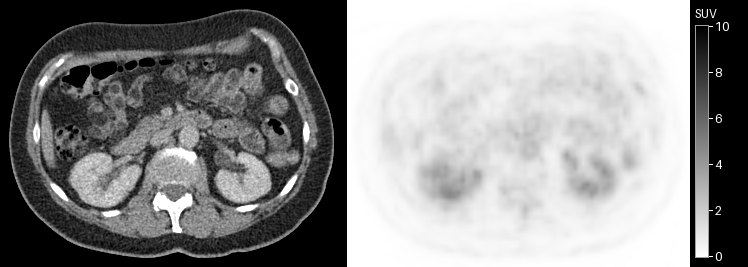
FDG PET/CT, axial slice; CT on the left, PET in inverted gray scale on the right.
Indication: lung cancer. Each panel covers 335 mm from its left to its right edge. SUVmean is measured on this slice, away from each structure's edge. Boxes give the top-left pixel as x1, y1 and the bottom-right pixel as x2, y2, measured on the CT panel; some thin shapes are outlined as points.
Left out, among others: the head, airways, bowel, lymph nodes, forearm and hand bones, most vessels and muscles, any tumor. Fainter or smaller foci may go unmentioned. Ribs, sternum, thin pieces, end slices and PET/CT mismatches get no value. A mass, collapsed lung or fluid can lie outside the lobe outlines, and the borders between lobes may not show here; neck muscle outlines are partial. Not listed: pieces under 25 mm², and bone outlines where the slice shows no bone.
The slice passes through the abdomen.
[{"structure": "left kidney", "location": "x1=214 y1=151 x2=270 y2=201", "uptake": "SUVmean 3.0"}, {"structure": "right kidney", "location": "x1=69 y1=153 x2=141 y2=206", "uptake": "SUVmean 3.0"}, {"structure": "liver", "location": "x1=42 y1=110 x2=53 y2=166"}, {"structure": "pancreas", "location": "x1=136 y1=114 x2=164 y2=135", "uptake": "SUVmean 1.4"}, {"structure": "aorta", "location": "x1=179 y1=127 x2=199 y2=146", "uptake": "SUVmean 2.0"}, {"structure": "inferior vena cava", "location": "x1=150 y1=130 x2=170 y2=144"}, {"structure": "left deep back muscles", "location": "x1=182 y1=204 x2=241 y2=235", "uptake": "SUVmean 0.6"}, {"structure": "right deep back muscles", "location": "x1=111 y1=205 x2=167 y2=234", "uptake": "SUVmean 0.5"}, {"structure": "left psoas", "location": "x1=199 y1=167 x2=207 y2=190"}, {"structure": "right psoas", "location": "x1=142 y1=178 x2=150 y2=192"}, {"structure": "vertebrae (parts of two levels)", "location": "x1=162 y1=148 x2=196 y2=163 and x1=154 y1=193 x2=159 y2=206 and x1=186 y1=193 x2=192 y2=204 and x1=159 y1=196 x2=187 y2=232"}, {"structure": "right ribs", "location": "x1=34 y1=122 x2=39 y2=140 and x1=51 y1=184 x2=67 y2=200 and x1=102 y1=211 x2=118 y2=215"}, {"structure": "left ribs", "location": "x1=285 y1=79 x2=296 y2=93 and x1=303 y1=122 x2=309 y2=140 and x1=282 y1=174 x2=296 y2=194 and x1=237 y1=204 x2=256 y2=210"}]
On PET there is increased uptake at x1=235 y1=183 x2=241 y2=188, in or next to the left kidney (peak SUV 4.3 in this picture). On PET there is increased uptake at x1=94 y1=188 x2=112 y2=197, in or next to the right kidney (peak SUV 4.6 in this picture).